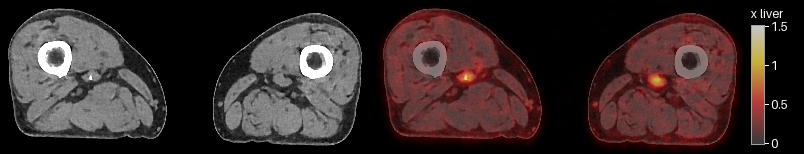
[18F]FDG PET/CT, transverse slice; left: CT; right: fused PET/CT.
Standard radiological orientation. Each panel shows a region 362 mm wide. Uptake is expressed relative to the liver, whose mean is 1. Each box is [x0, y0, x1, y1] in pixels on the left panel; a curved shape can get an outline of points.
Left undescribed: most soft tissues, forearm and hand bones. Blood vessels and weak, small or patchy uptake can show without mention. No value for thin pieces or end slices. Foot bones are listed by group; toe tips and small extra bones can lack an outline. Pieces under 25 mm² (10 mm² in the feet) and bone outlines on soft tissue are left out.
Thighs.
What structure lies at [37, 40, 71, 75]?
Right femur, about 0.1 x liver.
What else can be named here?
Left femur: [299, 44, 334, 77]; about 0.1 x liver